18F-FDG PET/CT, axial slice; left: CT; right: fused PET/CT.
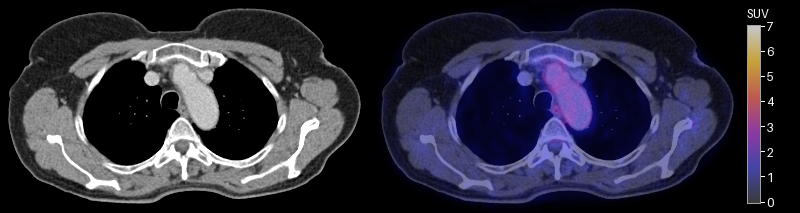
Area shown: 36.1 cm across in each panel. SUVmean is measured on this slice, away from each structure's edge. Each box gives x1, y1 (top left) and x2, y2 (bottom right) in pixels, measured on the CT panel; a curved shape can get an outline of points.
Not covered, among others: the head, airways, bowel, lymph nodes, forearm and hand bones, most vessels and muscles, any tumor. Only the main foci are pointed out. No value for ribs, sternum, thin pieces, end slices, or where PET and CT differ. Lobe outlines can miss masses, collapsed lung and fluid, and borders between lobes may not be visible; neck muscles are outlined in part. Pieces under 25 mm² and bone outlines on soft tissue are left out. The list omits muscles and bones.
Chest.
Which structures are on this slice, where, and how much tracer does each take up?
Left upper lobe x1=197 y1=60 x2=276 y2=159: SUVmean about 0.5. The right upper lobe is at x1=83 y1=62 x2=178 y2=164, SUVmean about 0.5. Aorta, x1=182 y1=82 x2=218 y2=128, SUVmean about 1.9.